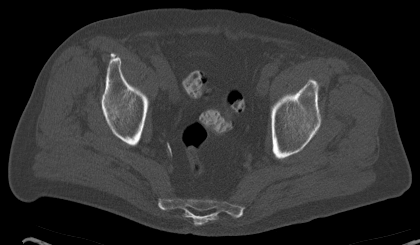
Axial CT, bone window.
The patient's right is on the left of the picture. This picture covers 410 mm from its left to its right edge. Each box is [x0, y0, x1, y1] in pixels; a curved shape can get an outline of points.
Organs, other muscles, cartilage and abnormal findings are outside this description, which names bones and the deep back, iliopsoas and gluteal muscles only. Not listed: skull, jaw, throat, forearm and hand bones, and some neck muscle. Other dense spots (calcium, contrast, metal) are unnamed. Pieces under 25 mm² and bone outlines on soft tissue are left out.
Pelvis.
Anatomy:
Left ilium and acetabulum: [271, 79, 321, 159]
Right ilium and acetabulum: [100, 54, 149, 146]
Sacrum: [157, 199, 243, 224]
Left gluteus maximus: [248, 165, 372, 220]
Right gluteus maximus: [36, 136, 156, 210]
Left gluteus medius: [297, 93, 377, 172]
Right gluteus medius: [40, 65, 86, 146]
Left gluteus minimus: outline 336,87 347,90 343,121 323,149 304,155 324,123 331,91
Right gluteus minimus: [76, 60, 110, 135]
Left iliopsoas: [271, 60, 335, 93]
Right iliopsoas: [100, 40, 156, 92]